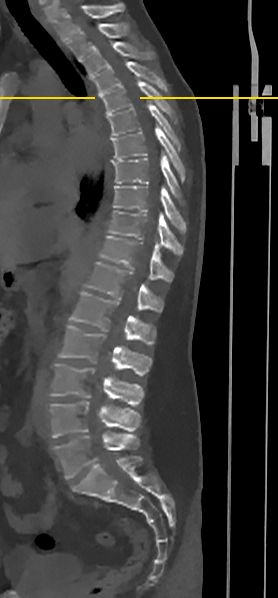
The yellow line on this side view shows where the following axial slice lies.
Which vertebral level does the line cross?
The slice is at T5.
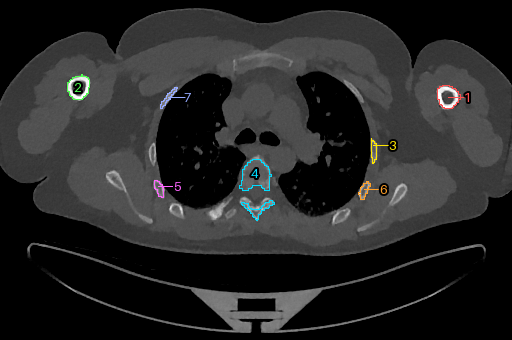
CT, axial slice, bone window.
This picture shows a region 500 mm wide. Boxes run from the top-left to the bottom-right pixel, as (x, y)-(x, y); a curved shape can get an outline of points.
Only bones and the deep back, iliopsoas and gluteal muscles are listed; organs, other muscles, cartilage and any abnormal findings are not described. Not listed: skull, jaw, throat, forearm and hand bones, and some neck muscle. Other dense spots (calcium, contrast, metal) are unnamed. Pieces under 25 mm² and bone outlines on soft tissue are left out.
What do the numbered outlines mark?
1: left humerus
2: right humerus
3: left 3rd rib
4: T5 vertebra
5: right 4th rib
6: left 4th rib
7: right 2nd rib
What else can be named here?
Part of T6: (226, 208)-(237, 219) and (241, 197)-(251, 202) and (261, 198)-(269, 202)
Left 2nd rib: (343, 80)-(364, 102)
Left 5th rib: (332, 209)-(350, 223)
Right 3rd rib: (149, 143)-(156, 165)
Right 5th rib: (169, 203)-(183, 217)
Right 6th rib: (205, 201)-(227, 219)
Sternum: (232, 51)-(292, 70)
Left scapula: outline (402, 183) (407, 190) (401, 201) (384, 212) (385, 216) (381, 222) (376, 222) (366, 230) (359, 230) (361, 226) (377, 219) (390, 204) (394, 191)
Right scapula: outline (110, 171) (119, 174) (135, 211) (148, 217) (151, 222) (141, 219) (130, 207) (124, 192) (116, 190) (107, 182) (106, 174)
Left deep back muscles: (261, 209)-(291, 231)
Right deep back muscles: (221, 210)-(253, 231)